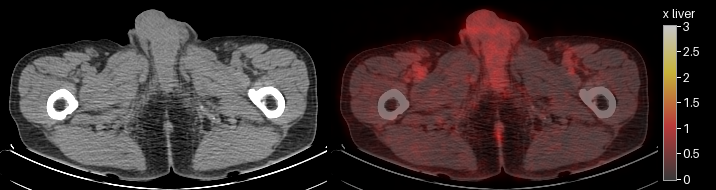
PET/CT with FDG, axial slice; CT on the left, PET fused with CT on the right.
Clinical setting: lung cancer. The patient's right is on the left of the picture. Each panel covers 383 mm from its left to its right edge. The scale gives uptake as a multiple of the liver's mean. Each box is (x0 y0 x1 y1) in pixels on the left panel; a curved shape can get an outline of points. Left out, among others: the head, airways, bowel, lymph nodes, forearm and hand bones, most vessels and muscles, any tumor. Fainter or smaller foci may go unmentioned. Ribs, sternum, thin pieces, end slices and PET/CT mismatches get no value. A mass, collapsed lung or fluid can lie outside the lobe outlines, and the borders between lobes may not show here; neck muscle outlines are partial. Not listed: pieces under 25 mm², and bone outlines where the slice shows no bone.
Upper thighs.
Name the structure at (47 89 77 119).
Right femur, about 0.2 x liver.
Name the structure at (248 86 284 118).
Left femur, about 0.2 x liver.
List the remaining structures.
Right gluteus maximus: (51 128 142 167); about 0.3 x liver
Left gluteus maximus: (196 126 278 167); about 0.2 x liver